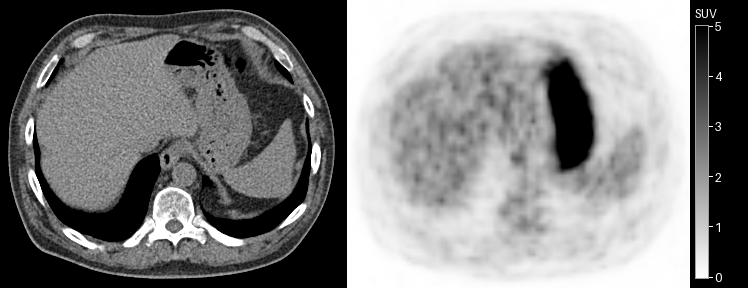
[18F]FDG PET/CT, axial slice; CT on the left, PET in inverted gray scale on the right.
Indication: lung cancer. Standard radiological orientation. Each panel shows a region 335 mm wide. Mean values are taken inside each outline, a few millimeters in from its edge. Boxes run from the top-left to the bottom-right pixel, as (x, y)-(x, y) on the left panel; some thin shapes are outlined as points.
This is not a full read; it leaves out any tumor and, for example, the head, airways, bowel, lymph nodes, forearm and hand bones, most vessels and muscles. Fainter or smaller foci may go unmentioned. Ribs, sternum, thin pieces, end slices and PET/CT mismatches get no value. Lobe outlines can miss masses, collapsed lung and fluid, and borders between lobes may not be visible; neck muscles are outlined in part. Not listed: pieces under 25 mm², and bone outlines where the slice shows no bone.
Level of the lung bases and upper abdomen.
[{"structure": "liver", "location": "(36, 34)-(198, 210)", "uptake": "mean SUV 2.0"}, {"structure": "lower lobe of the left lung", "location": "outline (310, 147) (305, 196) (272, 229) (257, 235) (233, 236) (210, 223) (207, 216) (233, 222) (254, 220) (282, 205) (298, 186)", "uptake": "mean SUV 0.7, well below the liver"}, {"structure": "lower lobe of the right lung", "location": "outline (35, 137) (38, 170) (49, 192) (65, 208) (87, 216) (114, 213) (126, 195) (135, 168) (155, 154) (158, 172) (149, 191) (145, 215) (137, 227) (126, 238) (109, 241) (65, 224) (53, 212) (39, 184)", "uptake": "mean SUV 0.6, well below the liver"}, {"structure": "upper lobe of the left lung", "location": "(278, 65)-(289, 76)"}, {"structure": "spleen", "location": "(224, 119)-(295, 198)", "uptake": "mean SUV 1.9, similar to the liver"}, {"structure": "stomach with its contents", "location": "(162, 39)-(251, 172)", "uptake": "above the display maximum of SUV 5"}, {"structure": "aorta", "location": "(172, 162)-(195, 186)", "uptake": "mean SUV 1.6, below the liver"}, {"structure": "IVC", "location": "(136, 139)-(155, 152)"}, {"structure": "left paraspinal muscles", "location": "(179, 240)-(240, 263)", "uptake": "mean SUV 0.8"}, {"structure": "right paraspinal muscles", "location": "(116, 242)-(171, 263)", "uptake": "mean SUV 0.9"}, {"structure": "vertebra", "location": "(149, 188)-(205, 244)", "uptake": "mean SUV 1.8"}, {"structure": "right ribs", "location": "(38, 56)-(57, 86) and (25, 117)-(34, 142) and (29, 170)-(41, 202) and (122, 219)-(152, 246) and (62, 228)-(95, 247)"}, {"structure": "left ribs", "location": "(279, 50)-(292, 69) and (304, 94)-(312, 115) and (312, 142)-(320, 172) and (281, 203)-(305, 226) and outline (197, 217) (214, 230) (233, 239) (243, 240) (243, 244) (232, 246) (218, 240) (195, 222)"}]